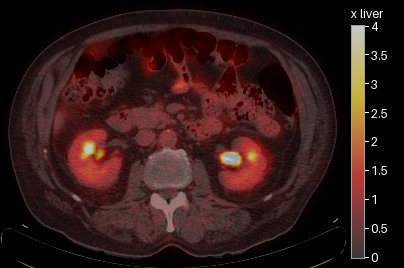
FDG PET/CT, axial view; fused image.
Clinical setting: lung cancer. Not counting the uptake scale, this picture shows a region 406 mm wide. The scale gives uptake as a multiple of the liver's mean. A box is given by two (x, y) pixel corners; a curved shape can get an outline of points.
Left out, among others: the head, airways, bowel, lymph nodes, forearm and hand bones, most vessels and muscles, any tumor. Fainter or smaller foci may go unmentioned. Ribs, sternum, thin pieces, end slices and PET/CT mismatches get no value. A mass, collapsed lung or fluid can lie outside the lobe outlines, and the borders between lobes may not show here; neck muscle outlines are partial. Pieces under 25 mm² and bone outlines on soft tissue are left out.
The slice passes through the abdomen.
Outlined structures:
- Left kidney: (218, 136)-(266, 189); mean uptake 1.5 times the liver's
- Right kidney: (68, 130)-(121, 187); mean uptake 1.5 times the liver's
- Liver: (53, 109)-(66, 133)
- Pancreas: (131, 104)-(172, 128); mean uptake 0.7 times the liver's
- Aorta: (159, 130)-(176, 146); mean uptake 0.8 times the liver's
- Inferior vena cava: (135, 130)-(154, 144); mean uptake 0.7 times the liver's
- Left deep back muscles: (175, 202)-(244, 240); mean uptake 0.3 times the liver's
- Right deep back muscles: (95, 206)-(164, 239); mean uptake 0.4 times the liver's
- Left psoas: (194, 162)-(208, 192); mean uptake 0.3 times the liver's
- Right psoas: (127, 164)-(141, 197); mean uptake 0.4 times the liver's
- Vertebrae (parts of two levels): (178, 192)-(187, 207) and (151, 194)-(157, 205) and outline (158, 198) (164, 200) (167, 205) (176, 198) (181, 203) (172, 211) (171, 225) (173, 229) (171, 231) (167, 230) (168, 222) (165, 212) (155, 206) (155, 201)
- Right rib: (72, 194)-(79, 200)
- Left rib: (265, 195)-(271, 199)
Increased uptake in or close to the left kidney lies at (220, 151)-(241, 166) and (248, 151)-(256, 161); highest among them: peak over 4 x liver, where the scale ends. Increased uptake in or close to the right kidney lies at (81, 141)-(103, 159); peak over 4 x liver, where the scale ends.